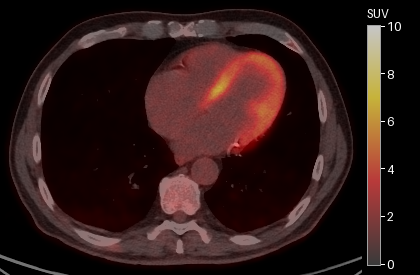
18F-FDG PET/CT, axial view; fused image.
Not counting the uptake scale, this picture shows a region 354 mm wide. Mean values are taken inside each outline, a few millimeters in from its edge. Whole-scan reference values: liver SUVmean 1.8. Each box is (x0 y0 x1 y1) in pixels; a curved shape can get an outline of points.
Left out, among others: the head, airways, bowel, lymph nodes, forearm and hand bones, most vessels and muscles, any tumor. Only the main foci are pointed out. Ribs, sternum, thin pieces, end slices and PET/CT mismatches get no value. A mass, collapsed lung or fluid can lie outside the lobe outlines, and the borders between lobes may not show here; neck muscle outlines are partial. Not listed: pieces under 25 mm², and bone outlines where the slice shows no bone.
Chest.
| Structure | Location | Uptake |
|---|---|---|
| left lower lobe | (204 145 313 232) | SUVmean 0.6, well below the liver |
| right lower lobe | (41 123 176 232) | SUVmean 0.5, well below the liver |
| right middle lobe | (41 39 173 142) | SUVmean 0.3, well below the liver |
| left upper lobe | outline 238,35 265,35 296,52 305,63 313,82 319,119 319,139 313,164 285,145 259,145 273,132 286,102 289,80 286,69 276,56 234,41 232,39 | SUVmean 0.4, well below the liver |
| myocardium | outline 257,52 274,57 283,67 287,78 286,96 270,129 255,142 235,147 231,142 257,128 274,105 278,93 278,76 274,68 264,60 255,59 244,66 222,97 205,109 201,103 236,62 | SUVmean 4.2, well above the liver |
| left atrium | (176 116 229 153) | SUVmean 1.4, below the liver |
| right atrium | (143 73 198 136) | SUVmean 1.5, below the liver |
| left ventricle | (205 60 277 141) | SUVmean 2.3, above the liver |
| right ventricle | (174 44 247 104) | SUVmean 1.7, similar to the liver |
| aorta | (190 157 219 184) | SUVmean 1.5, below the liver |
| left deep back muscles | (185 234 227 253) | SUVmean 0.8 |
| right deep back muscles | (130 232 174 252) | SUVmean 0.8 |
| sternum | (169 22 196 36) | - |
| vertebrae (parts of two levels) | (160 176 199 214) and (148 221 209 242) and (177 240 182 252) | SUVmean 1.8 |
| right ribs | (78 40 88 48) and (38 75 49 106) and (33 137 40 162) and (39 180 53 210) and (79 232 120 245) | - |
| left ribs | (284 36 302 54) and (318 93 326 123) and (312 157 322 180) and (286 199 308 227) and (229 236 257 244) | - |